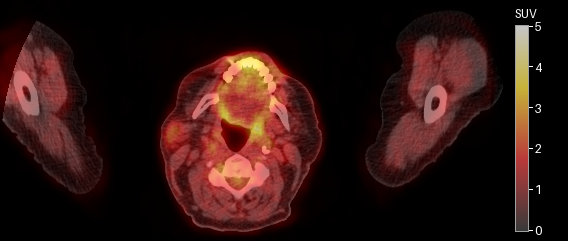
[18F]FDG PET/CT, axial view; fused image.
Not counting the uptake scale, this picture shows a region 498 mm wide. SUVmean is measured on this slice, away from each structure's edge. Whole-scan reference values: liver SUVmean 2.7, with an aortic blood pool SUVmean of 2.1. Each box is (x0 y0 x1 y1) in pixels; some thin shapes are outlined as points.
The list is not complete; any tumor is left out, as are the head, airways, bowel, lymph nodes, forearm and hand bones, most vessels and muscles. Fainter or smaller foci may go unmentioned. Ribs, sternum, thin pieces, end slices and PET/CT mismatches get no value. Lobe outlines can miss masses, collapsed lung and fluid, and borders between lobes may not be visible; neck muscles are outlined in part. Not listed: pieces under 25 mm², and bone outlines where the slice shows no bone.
Level of the middle cervical spine.
Left humerus, (424 85 446 123), mean SUV 0.9. Right humerus, (14 70 38 115), mean SUV 1.0. Cervical vertebrae (parts of two levels) at (226 155 248 169) and outline 248,163 252,172 255,164 262,164 268,175 260,185 252,186 239,198 230,189 214,185 209,180 212,169 222,175 224,166 227,166 239,175.
Focal uptake at the level of the middle of the neck, over 4 cm in front of the spine, at (242 61 256 68): SUV up to 3.9 here.